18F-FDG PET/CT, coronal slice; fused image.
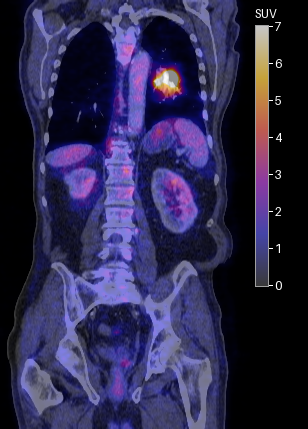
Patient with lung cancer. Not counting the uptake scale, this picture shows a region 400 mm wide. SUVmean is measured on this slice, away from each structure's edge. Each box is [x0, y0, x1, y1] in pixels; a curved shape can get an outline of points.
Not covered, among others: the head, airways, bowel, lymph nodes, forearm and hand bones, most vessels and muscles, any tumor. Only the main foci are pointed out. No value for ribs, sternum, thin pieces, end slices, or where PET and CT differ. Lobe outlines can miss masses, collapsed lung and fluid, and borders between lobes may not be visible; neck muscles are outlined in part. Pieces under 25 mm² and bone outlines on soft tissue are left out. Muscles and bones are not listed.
The plane lies in the back part of the trunk.
[{"structure": "left kidney", "location": "[151, 169, 197, 231]", "uptake": "SUVmean about 1.7"}, {"structure": "right kidney", "location": "[64, 169, 95, 196]", "uptake": "SUVmean about 1.9"}, {"structure": "liver", "location": "[46, 144, 90, 166]", "uptake": "SUVmean about 2.2"}, {"structure": "left lower lobe", "location": "[146, 66, 204, 132]", "uptake": "SUVmean about 0.7"}, {"structure": "right lower lobe", "location": "[46, 52, 114, 153]", "uptake": "SUVmean about 0.4"}, {"structure": "left upper lobe", "location": "[142, 17, 197, 81]", "uptake": "SUVmean about 0.4"}, {"structure": "right upper lobe", "location": "[59, 22, 112, 78]", "uptake": "SUVmean about 0.3"}, {"structure": "spleen", "location": "[174, 118, 207, 168]", "uptake": "SUVmean about 2.1"}, {"structure": "stomach", "location": "[143, 122, 173, 153]", "uptake": "SUVmean about 1.9"}, {"structure": "aorta", "location": "[127, 52, 148, 134]", "uptake": "SUVmean about 1.9"}, {"structure": "portal and splenic vein", "location": "[176, 150, 183, 156]"}]
A focus of increased uptake lies in the left lung field, in or next to the left lower lobe, at [152, 67, 180, 96]; peak over SUV 7, where the scale ends.